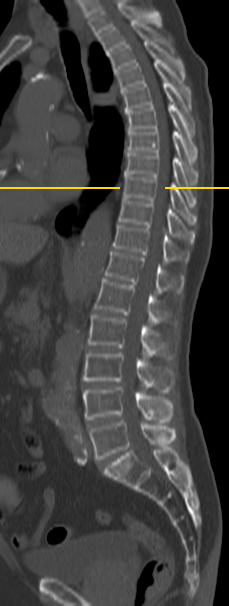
The yellow line on this side view shows where the following axial slice lies.
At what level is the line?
The line runs through the body of T9.
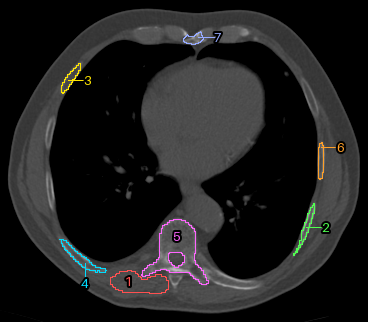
CT, axial slice, bone window.
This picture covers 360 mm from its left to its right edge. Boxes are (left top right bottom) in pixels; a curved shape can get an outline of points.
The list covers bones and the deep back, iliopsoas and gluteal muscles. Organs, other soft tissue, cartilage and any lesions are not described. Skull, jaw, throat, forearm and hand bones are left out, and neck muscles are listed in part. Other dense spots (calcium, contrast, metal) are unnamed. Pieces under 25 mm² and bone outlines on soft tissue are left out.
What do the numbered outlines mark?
1: right paraspinal muscles
2: left rib 8
3: right rib 6
4: right rib 9
5: T9
6: left rib 7
7: sternum
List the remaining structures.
Part of T8: (169 274 181 286)
Left rib 6: (303 79 317 116)
Left rib 9: (203 265 260 289) and (197 254 203 262)
Right rib 7: (45 117 54 149)
Right rib 8: (47 173 54 210)
Left paraspinal muscles: (179 279 228 301)